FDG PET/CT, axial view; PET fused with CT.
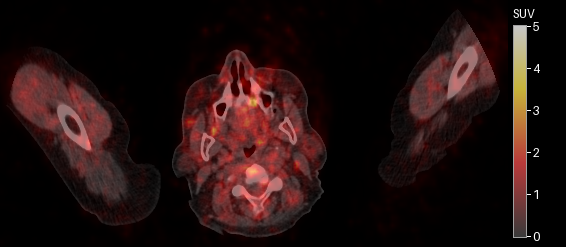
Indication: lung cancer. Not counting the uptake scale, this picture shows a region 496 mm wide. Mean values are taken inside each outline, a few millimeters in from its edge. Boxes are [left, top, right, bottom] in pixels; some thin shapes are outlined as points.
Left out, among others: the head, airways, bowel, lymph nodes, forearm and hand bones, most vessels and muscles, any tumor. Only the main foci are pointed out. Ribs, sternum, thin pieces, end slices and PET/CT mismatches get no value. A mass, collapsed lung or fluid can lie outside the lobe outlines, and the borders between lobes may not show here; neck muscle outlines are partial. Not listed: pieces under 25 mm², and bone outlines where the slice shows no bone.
Level of the upper cervical spine.
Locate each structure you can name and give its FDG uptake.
[{"structure": "left humerus", "location": "[447, 46, 477, 97]", "uptake": "SUVmean about 0.8"}, {"structure": "right humerus", "location": "[56, 103, 91, 150]", "uptake": "SUVmean about 0.7"}, {"structure": "cervical vertebrae (parts of two levels)", "location": "[246, 165, 265, 181] and [261, 175, 268, 183] and outline 275,178 280,179 282,187 271,191 263,201 262,210 256,215 247,198 232,193 232,188 239,185 246,193 259,198"}]